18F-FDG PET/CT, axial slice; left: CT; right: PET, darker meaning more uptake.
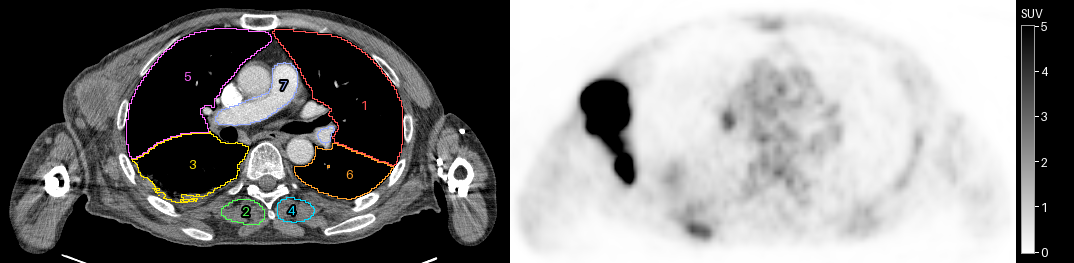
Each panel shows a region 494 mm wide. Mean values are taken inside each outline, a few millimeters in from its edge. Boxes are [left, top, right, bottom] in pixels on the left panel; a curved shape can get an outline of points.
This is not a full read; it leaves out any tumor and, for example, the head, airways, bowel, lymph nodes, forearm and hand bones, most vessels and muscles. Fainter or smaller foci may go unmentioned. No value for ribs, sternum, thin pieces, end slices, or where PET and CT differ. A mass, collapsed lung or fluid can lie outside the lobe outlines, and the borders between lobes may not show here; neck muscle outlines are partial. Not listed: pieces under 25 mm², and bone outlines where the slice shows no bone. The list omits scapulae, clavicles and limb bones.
The slice passes through the chest.
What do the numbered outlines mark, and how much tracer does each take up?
1: left upper lobe, SUVmean 0.3
2: right deep back muscles, SUVmean 0.7
3: right lower lobe, SUVmean 0.8
4: left deep back muscles, SUVmean 0.7
5: right upper lobe, SUVmean 0.3
6: left lower lobe, SUVmean 0.4
7: pulmonary artery, SUVmean 1.5
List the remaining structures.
Aorta: [238, 65, 270, 93] and [286, 137, 313, 164]; SUVmean 1.4
Sternum: [241, 14, 277, 29]
Vertebrae (parts of two levels): [248, 142, 284, 179] and [248, 186, 287, 207] and [268, 211, 274, 218]; SUVmean 1.8
Right ribs: [140, 39, 174, 75] and [117, 100, 127, 128] and [120, 154, 134, 182] and [228, 175, 245, 194] and [148, 196, 176, 215]
Left ribs: [374, 56, 397, 85] and [403, 116, 411, 141] and [389, 160, 404, 185] and [354, 193, 377, 210]
Increased uptake in the chest, right of the midline covers [69, 77, 126, 185] (peak above SUV 5, the top of the scale). Focal uptake in the chest, right of the midline, at [177, 223, 199, 236]: peak SUV 3.5 in this picture.